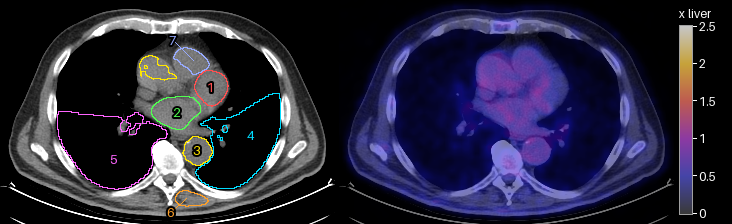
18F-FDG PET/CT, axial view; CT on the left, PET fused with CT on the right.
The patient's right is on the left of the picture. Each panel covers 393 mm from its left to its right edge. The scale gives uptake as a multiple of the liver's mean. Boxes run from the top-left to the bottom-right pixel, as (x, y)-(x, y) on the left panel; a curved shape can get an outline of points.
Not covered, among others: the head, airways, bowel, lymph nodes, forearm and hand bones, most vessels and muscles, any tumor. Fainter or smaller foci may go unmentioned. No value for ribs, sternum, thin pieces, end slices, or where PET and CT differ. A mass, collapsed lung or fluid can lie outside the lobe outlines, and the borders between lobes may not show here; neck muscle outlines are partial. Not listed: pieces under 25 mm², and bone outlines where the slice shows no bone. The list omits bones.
Chest.
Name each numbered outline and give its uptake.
1: heart muscle, about 0.7 x liver
2: left atrium, about 0.7 x liver
3: aorta, about 0.7 x liver
4: lower lobe of the left lung, about 0.2 x liver
5: lower lobe of the right lung, about 0.2 x liver
6: left paraspinal muscles, about 0.4 x liver
7: top of the right ventricular outflow tract or start of the pulmonary artery, about 0.6 x liver
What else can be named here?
Middle lobe of the right lung: (57, 53)-(135, 116); about 0.2 x liver
Upper lobe of the left lung: (201, 33)-(279, 118); about 0.1 x liver
Upper lobe of the right lung: (75, 30)-(165, 68); about 0.2 x liver
Pulmonary artery: (174, 60)-(191, 77)
Right paraspinal muscles: (135, 189)-(164, 205); about 0.3 x liver